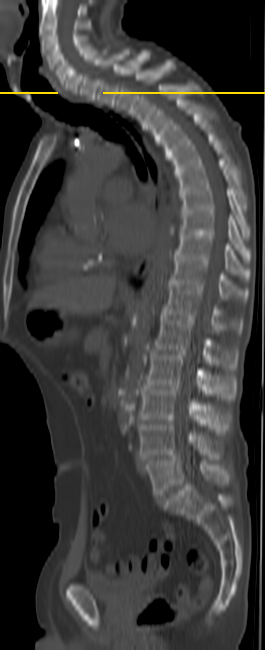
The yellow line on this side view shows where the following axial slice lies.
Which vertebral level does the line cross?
The slice is at T2.
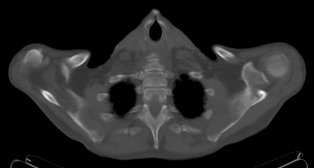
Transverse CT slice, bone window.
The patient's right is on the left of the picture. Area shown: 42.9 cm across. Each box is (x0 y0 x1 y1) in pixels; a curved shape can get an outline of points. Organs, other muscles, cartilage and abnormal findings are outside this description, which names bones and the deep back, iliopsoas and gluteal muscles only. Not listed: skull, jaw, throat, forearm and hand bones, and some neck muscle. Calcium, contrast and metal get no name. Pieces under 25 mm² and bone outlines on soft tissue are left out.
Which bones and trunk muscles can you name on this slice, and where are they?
[{"structure": "part of C7", "location": "(144 56 163 71)"}, {"structure": "part of T1", "location": "(143 72 166 86)"}, {"structure": "T2 vertebra", "location": "(143 88 165 101)"}, {"structure": "part of T3", "location": "outline 144,104 154,118 164,105 172,114 157,130 158,145 156,148 151,129 140,118 134,117 142,110"}, {"structure": "part of T4", "location": "(171 124 179 132) and (130 129 137 133)"}, {"structure": "left 1st rib", "location": "(189 72 202 78) and (166 71 173 76)"}, {"structure": "left 2nd rib", "location": "(205 89 213 95) and (167 89 171 95)"}, {"structure": "left 3rd rib", "location": "(203 110 211 118) and (168 104 177 112)"}, {"structure": "left 4th rib", "location": "(182 125 198 131)"}, {"structure": "right 1st rib", "location": "(109 75 126 82) and (130 72 141 77)"}, {"structure": "right 2nd rib", "location": "(97 93 107 100) and (137 85 144 92)"}, {"structure": "right 3rd rib", "location": "(101 114 112 120) and (129 104 141 112)"}, {"structure": "right 4th rib", "location": "(122 128 128 134)"}, {"structure": "left clavicle", "location": "(216 48 234 60)"}, {"structure": "right clavicle", "location": "(62 54 87 70) and (44 58 48 64)"}, {"structure": "left humerus", "location": "(265 54 289 77)"}, {"structure": "left scapula", "location": "outline 248,62 251,62 257,72 264,74 267,82 256,83 253,86 267,92 267,95 249,108 234,125 213,140 210,137 233,120 228,102 246,88 247,84 242,72 244,65 and (272 51 282 55)"}, {"structure": "right scapula", "location": "outline 40,89 51,93 63,107 72,113 75,112 77,105 76,97 85,100 84,123 89,128 95,129 100,138 94,141 74,125 63,110 43,96 and (22 50 43 69) and (59 62 69 76)"}, {"structure": "left deep back muscles", "location": "(160 123 178 145)"}, {"structure": "right deep back muscles", "location": "(132 121 151 145)"}]